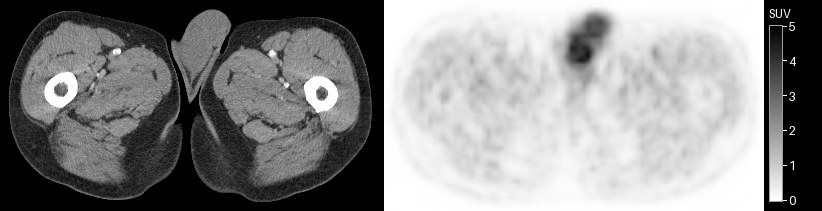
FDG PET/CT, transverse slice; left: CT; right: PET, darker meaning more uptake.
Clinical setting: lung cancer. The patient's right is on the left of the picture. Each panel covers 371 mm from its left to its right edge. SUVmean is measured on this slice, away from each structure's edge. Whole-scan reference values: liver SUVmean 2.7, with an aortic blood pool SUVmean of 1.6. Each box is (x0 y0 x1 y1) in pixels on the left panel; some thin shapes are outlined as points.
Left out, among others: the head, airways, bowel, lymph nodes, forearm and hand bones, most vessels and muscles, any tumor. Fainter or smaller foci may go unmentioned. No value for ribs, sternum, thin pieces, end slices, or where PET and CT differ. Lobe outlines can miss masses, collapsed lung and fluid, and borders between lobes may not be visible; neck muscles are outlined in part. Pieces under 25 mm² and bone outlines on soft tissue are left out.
Level of the upper thighs, below the pelvic bones.
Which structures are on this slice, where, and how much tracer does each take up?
Left gluteus maximus (261 125 322 174): SUVmean 0.7. The right gluteus maximus is at (55 123 120 174), SUVmean 0.8. Left femur (304 76 337 111): SUVmean 0.5. Right femur, (44 72 77 107), SUVmean 0.9.
A focus of increased uptake lies in the region below the hip bones, left of the midline, at (193 47 205 61); peak SUV 4.7 in this picture. A focus of increased uptake lies in the region below the hip bones, near the midline, at (187 45 193 51); peak SUV 4.3 in this picture.